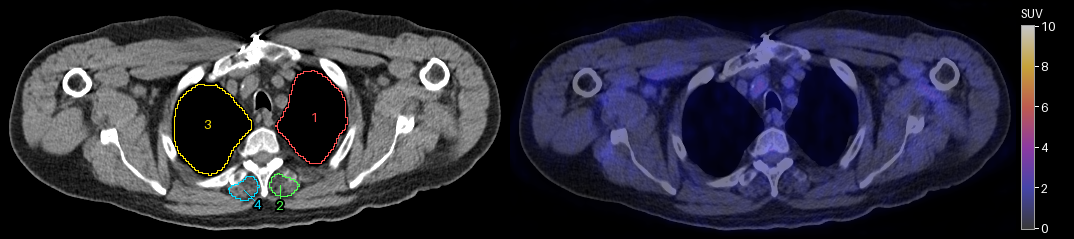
18F-FDG PET/CT, axial slice; CT on the left, PET fused with CT on the right.
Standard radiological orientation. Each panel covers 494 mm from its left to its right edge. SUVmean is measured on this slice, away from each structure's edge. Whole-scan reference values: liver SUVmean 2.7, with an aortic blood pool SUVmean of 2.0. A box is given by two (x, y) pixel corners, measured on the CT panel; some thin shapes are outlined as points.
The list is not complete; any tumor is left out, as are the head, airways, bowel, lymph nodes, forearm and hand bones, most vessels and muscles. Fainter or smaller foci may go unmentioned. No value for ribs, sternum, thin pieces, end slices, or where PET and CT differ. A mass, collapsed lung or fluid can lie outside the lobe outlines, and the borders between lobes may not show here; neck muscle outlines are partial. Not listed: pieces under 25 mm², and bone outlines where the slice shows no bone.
Thoracic level.
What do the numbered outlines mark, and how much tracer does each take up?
1: left upper lobe, SUVmean 0.5, well below the liver
2: left deep back muscles, SUVmean 0.8
3: right upper lobe, SUVmean 0.5, well below the liver
4: right deep back muscles, SUVmean 1.0
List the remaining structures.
Left humerus: (419, 58)-(449, 90); SUVmean 0.6
Right humerus: (63, 68)-(91, 97); SUVmean 0.5
Left scapula: outline (400, 115) (413, 118) (411, 130) (399, 134) (389, 155) (364, 179) (351, 186) (350, 183) (359, 174) (368, 171) (388, 152)
Right scapula: outline (112, 127) (116, 130) (125, 159) (140, 173) (153, 176) (165, 190) (164, 193) (140, 179) (125, 164) (115, 144) (102, 142) (102, 130)
Sternum: (230, 38)-(291, 67)
Vertebrae (parts of three levels): (249, 128)-(277, 146) and (245, 137)-(277, 153) and outline (274, 159) (279, 159) (282, 163) (268, 176) (267, 193) (262, 195) (262, 185) (258, 177) (246, 167) (256, 165) (258, 168) (265, 168) and (245, 161)-(254, 166) and (231, 171)-(245, 184); SUVmean 1.5
Right ribs: (209, 67)-(221, 79) and (178, 68)-(199, 92) and (163, 136)-(176, 160) and (200, 166)-(235, 186)
Left ribs: (320, 59)-(346, 89) and (331, 128)-(353, 167)